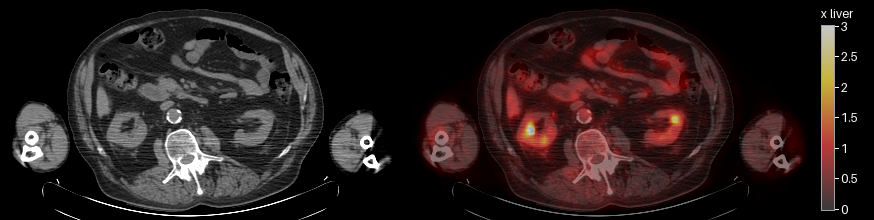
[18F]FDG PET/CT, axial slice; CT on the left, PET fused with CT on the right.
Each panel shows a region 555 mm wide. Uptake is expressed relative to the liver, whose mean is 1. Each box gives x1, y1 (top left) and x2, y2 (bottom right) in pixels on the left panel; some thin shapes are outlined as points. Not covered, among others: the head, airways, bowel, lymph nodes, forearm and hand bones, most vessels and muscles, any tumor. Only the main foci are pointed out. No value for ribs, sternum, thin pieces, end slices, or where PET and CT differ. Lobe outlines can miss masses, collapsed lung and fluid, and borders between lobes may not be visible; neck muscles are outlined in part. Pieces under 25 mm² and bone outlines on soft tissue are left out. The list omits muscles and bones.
The slice passes through the abdomen.
| Structure | Location | Uptake |
|---|---|---|
| left kidney | x1=234 y1=109 x2=273 y2=145 | mean uptake 1.2 times the liver's |
| right kidney | x1=106 y1=112 x2=146 y2=147 | mean uptake 1.3 times the liver's |
| liver | x1=96 y1=86 x2=110 y2=117 | here 0.9 times the whole liver's mean |
| pancreas | x1=157 y1=76 x2=179 y2=91 | mean uptake 0.7 times the liver's |
| aorta | x1=166 y1=109 x2=180 y2=122 | mean uptake 0.8 times the liver's |
| inferior vena cava | x1=161 y1=101 x2=172 y2=110 | - |
Increased uptake in or close to the left kidney lies at x1=262 y1=116 x2=267 y2=122; peak uptake 2.6 times the liver's mean. Increased uptake in or close to the right kidney lies at x1=116 y1=124 x2=124 y2=134; peak over 3 x liver, where the scale ends.